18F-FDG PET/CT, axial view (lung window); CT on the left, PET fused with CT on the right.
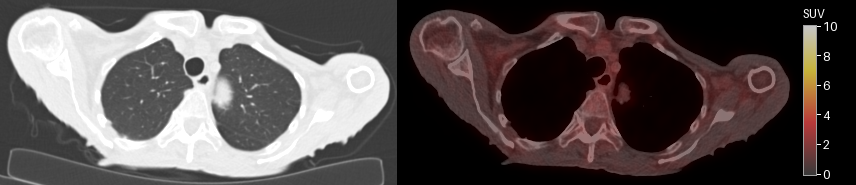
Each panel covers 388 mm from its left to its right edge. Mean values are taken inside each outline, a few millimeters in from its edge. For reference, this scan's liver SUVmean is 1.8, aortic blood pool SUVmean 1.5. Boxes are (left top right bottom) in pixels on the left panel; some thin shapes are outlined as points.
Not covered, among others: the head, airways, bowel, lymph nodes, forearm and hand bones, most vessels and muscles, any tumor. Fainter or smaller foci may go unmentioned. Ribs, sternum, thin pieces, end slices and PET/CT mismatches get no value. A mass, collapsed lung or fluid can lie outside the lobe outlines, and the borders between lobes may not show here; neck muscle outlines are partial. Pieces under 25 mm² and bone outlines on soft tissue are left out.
The slice passes through the chest.
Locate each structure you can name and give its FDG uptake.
[{"structure": "left lower lobe", "location": "(217 124 268 150)"}, {"structure": "left upper lobe", "location": "(211 43 301 142)", "uptake": "SUVmean 0.3, well below the liver"}, {"structure": "right upper lobe", "location": "(101 38 193 139)", "uptake": "SUVmean 0.3, well below the liver"}, {"structure": "left deep back muscles", "location": "(195 143 217 159)", "uptake": "SUVmean 0.9"}, {"structure": "right deep back muscles", "location": "(160 141 185 157)", "uptake": "SUVmean 0.8"}, {"structure": "left clavicle", "location": "(221 19 256 33)", "uptake": "SUVmean 1.1"}, {"structure": "right clavicle", "location": "(154 14 198 35)", "uptake": "SUVmean 1.2"}, {"structure": "left humerus", "location": "(347 66 374 92)", "uptake": "SUVmean 0.9"}, {"structure": "right humerus", "location": "(18 17 62 60)", "uptake": "SUVmean 0.9"}, {"structure": "left scapula", "location": "outline 320,109 330,111 331,115 327,119 313,124 304,134 298,138 294,146 287,153 272,161 259,162 259,160 261,159 266,159 276,156 286,150 302,132 306,131 316,112"}, {"structure": "right scapula", "location": "outline 63,50 66,50 70,62 78,107 112,142 111,146 104,144 77,112 68,80 48,69 47,63 and (71 21 79 28)", "uptake": "SUVmean 0.9"}, {"structure": "vertebrae (parts of two levels)", "location": "(177 89 208 117) and outline 182,117 182,127 189,137 204,123 204,127 221,141 221,145 215,150 210,142 201,137 185,142 174,137 164,147 158,145 158,141 177,127 and (186 140 194 160)", "uptake": "SUVmean 1.4"}, {"structure": "right ribs", "location": "(135 34 161 48) and (101 58 114 74) and (95 91 99 102) and (157 114 174 140) and (98 115 105 127) and (115 138 145 148)"}, {"structure": "left ribs", "location": "(252 43 276 59) and (294 74 304 87) and (300 106 304 116) and (208 119 218 136) and (289 121 296 131) and (265 141 279 153)"}]